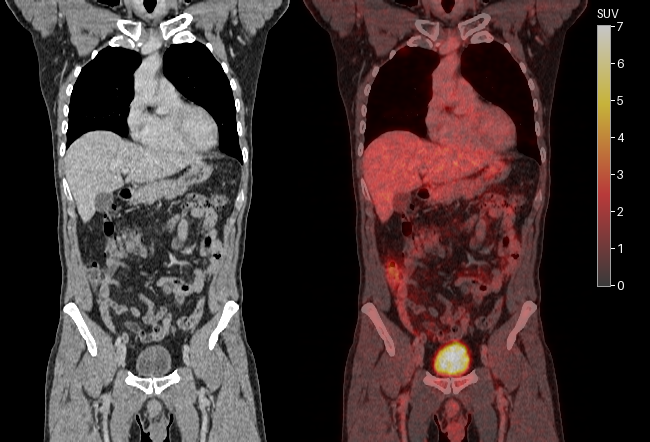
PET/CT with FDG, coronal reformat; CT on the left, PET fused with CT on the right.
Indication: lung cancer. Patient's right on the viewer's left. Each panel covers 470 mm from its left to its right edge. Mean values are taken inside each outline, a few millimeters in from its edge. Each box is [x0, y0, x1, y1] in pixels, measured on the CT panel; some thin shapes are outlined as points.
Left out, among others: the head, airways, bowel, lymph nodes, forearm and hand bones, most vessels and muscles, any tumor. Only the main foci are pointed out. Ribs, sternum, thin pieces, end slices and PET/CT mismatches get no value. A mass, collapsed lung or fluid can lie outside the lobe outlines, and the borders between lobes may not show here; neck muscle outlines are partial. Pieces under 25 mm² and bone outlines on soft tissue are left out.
The plane lies in the front part of the trunk.
| Structure | Location | Uptake |
|---|---|---|
| urinary bladder | [136, 346, 170, 375] | peak over SUV 7, where the scale ends |
| gallbladder | [94, 191, 113, 211] | SUVmean about 1.4, below the liver |
| liver | [65, 131, 200, 222] | SUVmean about 2.2 |
| left lower lobe | [235, 154, 241, 162] | - |
| right lower lobe | [67, 139, 72, 145] | - |
| right middle lobe | [67, 97, 130, 139] | SUVmean about 0.3, well below the liver |
| left upper lobe | [163, 43, 239, 156] | SUVmean about 0.4, well below the liver |
| right upper lobe | [71, 47, 139, 98] | SUVmean about 0.3, well below the liver |
| pancreas | [132, 180, 184, 203] | SUVmean about 1.8, below the liver |
| stomach | [175, 161, 211, 188] | SUVmean about 1.7, below the liver |
| left thyroid lobe | [147, 0, 164, 18] | - |
| right thyroid lobe | [134, 0, 146, 18] | - |
| myocardium | [171, 105, 218, 151] | SUVmean about 1.6, below the liver |
| right atrium | [127, 96, 150, 139] | SUVmean about 1.5, below the liver |
| left ventricle | [185, 110, 213, 147] | SUVmean about 1.5, below the liver |
| right ventricle | [144, 97, 192, 151] | SUVmean about 1.6, below the liver |
| aorta | [134, 54, 160, 104] | SUVmean about 1.6, below the liver |
| left external iliac artery | [184, 345, 188, 351] | - |
| right external iliac artery | [114, 337, 120, 345] | - |
| left external iliac or femoral vein | [183, 350, 190, 366] | - |
| right external iliac or femoral vein | [116, 345, 125, 366] | SUVmean about 1.2, below the liver |
| portal and splenic vein | [121, 169, 127, 173] | - |
| pulmonary artery | [156, 79, 177, 98] | SUVmean about 1.6, below the liver |
| right gluteus medius | [61, 333, 67, 351] | - |
| left gluteus minimus | [228, 318, 233, 325] | - |
| right gluteus minimus | [69, 318, 80, 351] | SUVmean about 0.7 |
| left iliopsoas | [189, 311, 223, 389] | SUVmean about 0.8 |
| right iliopsoas | [83, 318, 115, 396] | SUVmean about 0.8 |
| left ilium | outline 227,302 236,303 237,308 227,320 225,327 218,331 216,340 210,349 208,345 210,335 219,325 224,305 | SUVmean about 1.2 |
| left pubic bone | [153, 371, 178, 392] | SUVmean about 1.8 |
| right ilium | outline 67,303 74,303 77,307 78,314 94,341 94,347 96,348 94,355 89,351 76,322 65,312 64,307 | SUVmean about 1.3 |
| right pubic bone | [126, 373, 151, 392] | SUVmean about 1.6 |
| left clavicle | [160, 13, 191, 38] | SUVmean about 0.7 |
| right clavicle | [117, 21, 140, 40] | SUVmean about 0.7 |
| right ribs | [109, 37, 124, 46] and [92, 51, 96, 59] and [75, 67, 80, 76] and [67, 84, 72, 95] and [64, 107, 67, 115] and [62, 122, 66, 134] and [60, 144, 64, 156] and [64, 180, 71, 199] | - |
| left ribs | [177, 32, 194, 42] and [205, 45, 210, 51] and [221, 64, 226, 72] and [230, 81, 235, 89] and [235, 99, 239, 111] and [237, 124, 240, 136] and [242, 148, 246, 162] and [238, 191, 242, 199] | - |